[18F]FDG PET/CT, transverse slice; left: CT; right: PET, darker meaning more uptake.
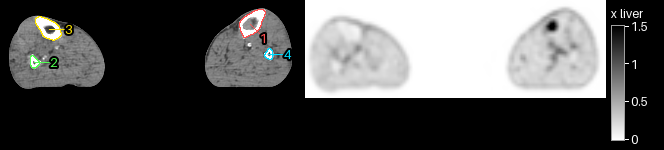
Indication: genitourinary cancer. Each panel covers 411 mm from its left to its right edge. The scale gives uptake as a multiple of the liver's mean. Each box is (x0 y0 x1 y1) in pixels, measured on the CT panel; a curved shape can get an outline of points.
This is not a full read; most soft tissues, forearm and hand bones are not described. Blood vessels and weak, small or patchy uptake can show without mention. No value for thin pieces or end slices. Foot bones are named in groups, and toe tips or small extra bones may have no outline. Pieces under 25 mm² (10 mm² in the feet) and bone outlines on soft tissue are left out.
The slice passes through the lower legs.
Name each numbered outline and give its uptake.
1: left tibia, mean uptake 0.3 times the liver's outside the focus
2: right fibula
3: right tibia, mean uptake 0.2 times the liver's
4: left fibula
Focal uptake in the left tibia, at (241 20 252 30): peak above 1.5 times the liver's mean, the top of the scale. Blood vessels and other physiologic uptake can look like this, as can disease.